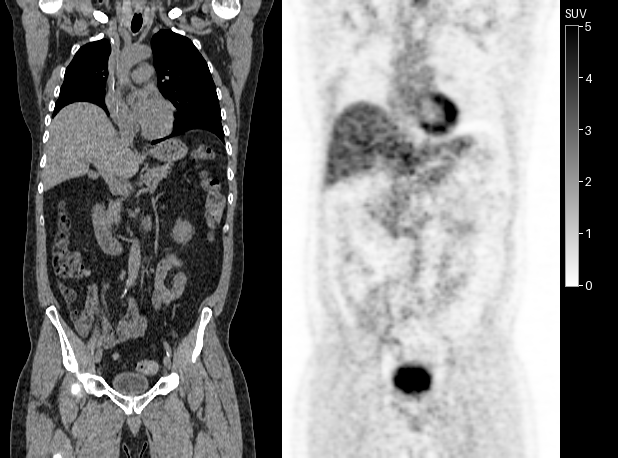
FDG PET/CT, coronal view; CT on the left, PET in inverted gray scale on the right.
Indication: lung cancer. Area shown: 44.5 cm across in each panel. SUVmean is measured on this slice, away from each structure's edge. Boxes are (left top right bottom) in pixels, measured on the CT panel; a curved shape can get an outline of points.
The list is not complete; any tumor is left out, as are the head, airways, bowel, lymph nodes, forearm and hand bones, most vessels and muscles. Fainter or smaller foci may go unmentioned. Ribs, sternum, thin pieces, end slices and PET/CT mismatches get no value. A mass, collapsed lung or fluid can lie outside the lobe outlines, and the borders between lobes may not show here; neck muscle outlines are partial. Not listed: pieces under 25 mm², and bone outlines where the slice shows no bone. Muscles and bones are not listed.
The plane lies in the middle of the trunk.
[{"structure": "urinary bladder", "location": "(112 372 147 395)", "uptake": "peak over SUV 5, where the scale ends"}, {"structure": "left kidney", "location": "(172 220 192 243)"}, {"structure": "liver", "location": "(42 103 145 189)", "uptake": "SUVmean about 3.0"}, {"structure": "left lower lobe", "location": "outline 198,120 208,122 214,126 220,126 223,133 223,142 215,132 207,129 188,129 180,134 170,136 172,131 and (152 139 163 144)"}, {"structure": "right lower lobe", "location": "(52 84 108 115)", "uptake": "SUVmean about 0.5"}, {"structure": "right middle lobe", "location": "(60 64 107 95)", "uptake": "SUVmean about 0.4"}, {"structure": "left upper lobe", "location": "(151 30 220 129)", "uptake": "SUVmean about 0.4"}, {"structure": "right upper lobe", "location": "(71 39 110 72)", "uptake": "SUVmean about 0.4"}, {"structure": "pancreas", "location": "(141 163 171 185) and (107 199 120 222) and (118 188 127 196)", "uptake": "SUVmean about 2.5"}, {"structure": "stomach", "location": "(150 139 187 162)", "uptake": "SUVmean about 2.2"}, {"structure": "left thyroid lobe", "location": "(143 8 149 23)"}, {"structure": "right thyroid lobe", "location": "(121 0 131 27)", "uptake": "SUVmean about 1.3"}, {"structure": "myocardium", "location": "outline 156,98 166,99 173,105 173,129 167,136 162,138 147,138 142,134 141,126 148,131 160,131 164,129 168,119 165,107 153,100", "uptake": "SUVmean about 4.0"}, {"structure": "left atrium", "location": "(134 90 152 125)", "uptake": "SUVmean about 2.2"}, {"structure": "right atrium", "location": "(104 92 133 130)", "uptake": "SUVmean about 1.7"}, {"structure": "left ventricle", "location": "(144 101 167 130)", "uptake": "SUVmean about 3.2"}, {"structure": "aorta", "location": "(116 47 149 83) and (127 238 140 282)", "uptake": "SUVmean about 1.9"}, {"structure": "left iliac artery", "location": "(163 342 171 356)"}, {"structure": "right common iliac artery", "location": "(121 285 128 297)"}, {"structure": "right iliac artery", "location": "(97 338 101 346)"}, {"structure": "left external iliac vein", "location": "(163 355 171 369)"}, {"structure": "right external iliac vein", "location": "(95 347 101 361)"}, {"structure": "inferior vena cava", "location": "(119 128 133 147)", "uptake": "SUVmean about 2.0"}, {"structure": "portal and splenic vein", "location": "outline 95,163 102,165 104,169 124,186 124,189 109,185 95,168 and (146 182 157 190)"}, {"structure": "pulmonary artery", "location": "(130 66 152 82)", "uptake": "SUVmean about 2.0"}]